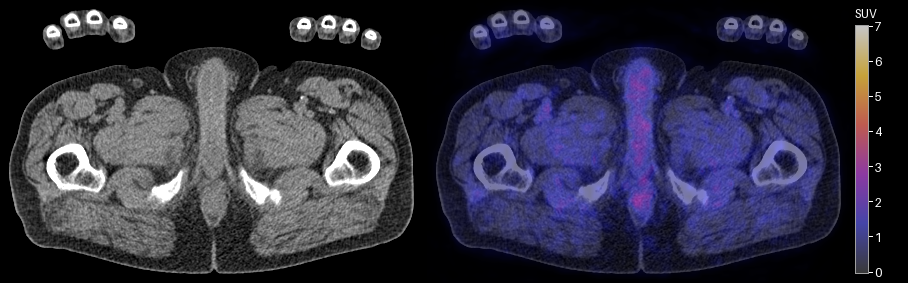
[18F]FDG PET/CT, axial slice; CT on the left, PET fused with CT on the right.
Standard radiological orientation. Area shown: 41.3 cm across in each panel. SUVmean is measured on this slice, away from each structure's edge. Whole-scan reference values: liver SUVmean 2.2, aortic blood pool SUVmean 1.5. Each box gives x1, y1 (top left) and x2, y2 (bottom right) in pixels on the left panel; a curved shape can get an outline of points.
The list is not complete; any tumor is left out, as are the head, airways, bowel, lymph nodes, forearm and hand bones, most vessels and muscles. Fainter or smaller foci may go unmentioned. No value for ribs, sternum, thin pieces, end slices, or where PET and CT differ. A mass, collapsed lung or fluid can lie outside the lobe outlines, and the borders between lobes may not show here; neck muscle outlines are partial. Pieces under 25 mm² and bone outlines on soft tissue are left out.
The slice passes through the pelvis.
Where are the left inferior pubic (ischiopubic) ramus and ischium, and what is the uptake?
At x1=240 y1=167 x2=280 y2=203; SUVmean 0.7.
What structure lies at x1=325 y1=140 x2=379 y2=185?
Left femur, SUVmean 0.7.
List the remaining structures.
Right gluteus maximus: x1=48 y1=200 x2=173 y2=254; SUVmean 0.8
Right inferior pubic (ischiopubic) ramus and ischium: x1=149 y1=170 x2=184 y2=202
Left gluteus maximus: x1=255 y1=197 x2=376 y2=253; SUVmean 0.8
Right femur: x1=47 y1=143 x2=104 y2=191; SUVmean 0.7